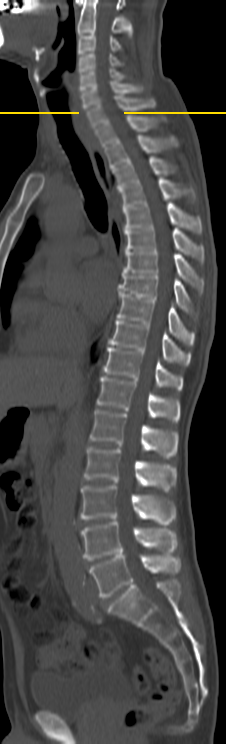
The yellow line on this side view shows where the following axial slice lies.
The line runs through the body of C7.
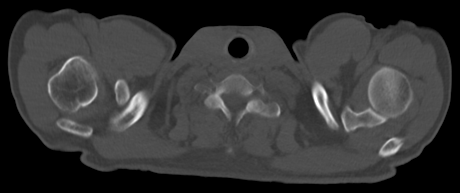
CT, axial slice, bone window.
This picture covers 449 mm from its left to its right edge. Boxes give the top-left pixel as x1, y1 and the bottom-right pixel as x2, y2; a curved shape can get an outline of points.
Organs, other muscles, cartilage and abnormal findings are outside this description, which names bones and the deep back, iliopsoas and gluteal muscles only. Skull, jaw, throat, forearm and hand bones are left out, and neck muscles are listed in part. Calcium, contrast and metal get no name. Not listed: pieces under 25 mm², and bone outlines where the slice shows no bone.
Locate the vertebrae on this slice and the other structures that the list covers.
Anatomy:
- C7 vertebra: outline 230,75 243,76 254,87 263,87 267,94 256,88 250,94 222,92 220,97 230,112 228,120 220,108 211,108 205,103 208,93 197,91 194,86 203,84 215,92 214,84 and x1=236 y1=104 x2=255 y2=123
- Part of T1: x1=248 y1=100 x2=280 y2=117
- Left clavicle: outline 314,78 325,91 337,128 328,124 315,103 311,89
- Right clavicle: x1=110 y1=90 x2=148 y2=130
- Left humerus: x1=368 y1=67 x2=413 y2=118
- Right humerus: x1=47 y1=55 x2=97 y2=114
- Left scapula: x1=342 y1=106 x2=388 y2=132 and x1=379 y1=137 x2=403 y2=156
- Right scapula: x1=57 y1=117 x2=91 y2=137 and x1=115 y1=80 x2=130 y2=109
- Left deep back muscles (part): x1=241 y1=118 x2=270 y2=151
- Right deep back muscles (part): x1=193 y1=110 x2=223 y2=142